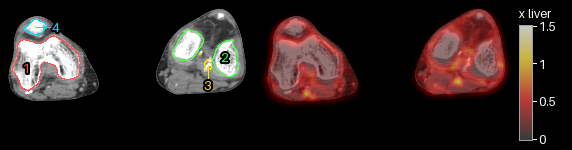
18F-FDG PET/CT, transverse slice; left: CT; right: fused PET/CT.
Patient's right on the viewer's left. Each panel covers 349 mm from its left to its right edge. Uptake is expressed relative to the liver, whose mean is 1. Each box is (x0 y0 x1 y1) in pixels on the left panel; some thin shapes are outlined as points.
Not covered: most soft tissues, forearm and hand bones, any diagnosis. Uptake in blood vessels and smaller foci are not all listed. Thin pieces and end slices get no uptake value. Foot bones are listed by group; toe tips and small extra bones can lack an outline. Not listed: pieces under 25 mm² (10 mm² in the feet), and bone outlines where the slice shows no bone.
Knee region.
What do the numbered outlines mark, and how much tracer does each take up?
1: right femur, about 0.2 x liver
2: left femur, about 0.2 x liver
3: left tibia
4: right kneecap, about 0.2 x liver
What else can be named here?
Left kneecap: (217 13 223 17)